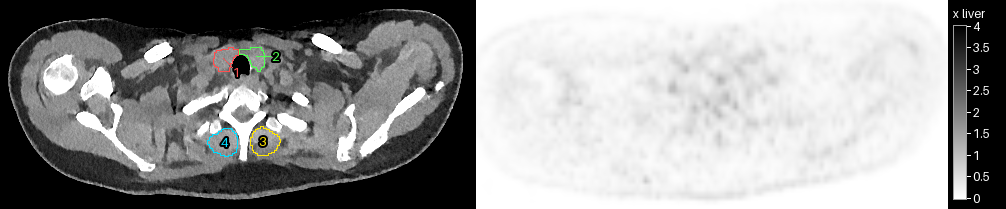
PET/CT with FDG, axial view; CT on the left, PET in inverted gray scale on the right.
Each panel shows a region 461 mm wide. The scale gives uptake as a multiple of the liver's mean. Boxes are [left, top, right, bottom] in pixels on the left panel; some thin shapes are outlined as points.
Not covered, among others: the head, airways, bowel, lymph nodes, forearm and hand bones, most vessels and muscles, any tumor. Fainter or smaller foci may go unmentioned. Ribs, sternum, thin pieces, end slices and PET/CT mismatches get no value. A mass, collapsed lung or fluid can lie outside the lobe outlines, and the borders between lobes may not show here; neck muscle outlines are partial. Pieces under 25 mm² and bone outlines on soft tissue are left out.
Lower neck and top of the chest.
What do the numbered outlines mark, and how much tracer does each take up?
1: right lobe of the thyroid, about 0.6 x liver
2: left lobe of the thyroid, about 0.4 x liver
3: left paraspinal muscles, about 0.3 x liver
4: right paraspinal muscles, about 0.2 x liver
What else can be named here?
Left clavicle: [307, 30, 339, 51]; about 0.2 x liver
Right clavicle: [147, 39, 177, 60]; about 0.3 x liver
Left humerus: [410, 42, 432, 66]
Right humerus: [41, 52, 80, 97]; about 0.2 x liver
Left scapula: outline 417,90 421,90 418,100 390,122 378,147 358,160 340,160 340,154 344,152 340,142 353,138 357,132 357,125 354,129 352,127 354,105 359,104 362,132 370,135 387,120 403,98; about 0.4 x liver
Right scapula: outline 96,62 101,62 111,76 109,98 115,107 112,128 115,138 122,147 151,167 146,172 142,172 139,165 100,130 79,121 79,113 92,106 89,101 79,100 79,88 92,77; about 0.4 x liver
Vertebrae (parts of two levels): [227, 88, 260, 109] and outline 222,111 241,125 249,124 256,115 264,115 250,130 246,161 239,158 241,139 238,131 221,118 219,115 and [265, 118, 281, 130] and [210, 121, 221, 134]; about 0.7 x liver
Right ribs: outline 224,91 227,92 225,97 196,112 186,113 183,110 190,101 203,100 and [196, 121, 209, 133]
Left ribs: [257, 92, 267, 99] and [291, 93, 308, 105] and [277, 113, 306, 130]